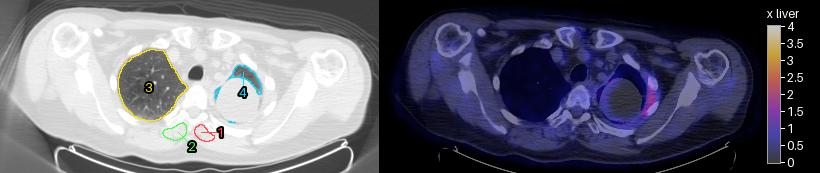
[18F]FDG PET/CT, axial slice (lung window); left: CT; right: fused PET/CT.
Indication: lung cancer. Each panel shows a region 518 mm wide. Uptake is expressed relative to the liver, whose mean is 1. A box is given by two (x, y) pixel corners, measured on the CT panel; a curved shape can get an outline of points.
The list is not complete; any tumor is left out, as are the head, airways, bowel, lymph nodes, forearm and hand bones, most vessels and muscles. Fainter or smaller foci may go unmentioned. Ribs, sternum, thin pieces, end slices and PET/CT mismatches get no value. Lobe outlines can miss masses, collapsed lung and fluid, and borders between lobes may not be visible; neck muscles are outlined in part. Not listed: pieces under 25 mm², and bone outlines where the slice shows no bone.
The slice passes through the chest.
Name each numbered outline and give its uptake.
1: left deep back muscles, mean uptake 0.4 times the liver's
2: right deep back muscles, mean uptake 0.6 times the liver's
3: right upper lobe, mean uptake 0.3 times the liver's
4: left upper lobe
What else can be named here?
Left clavicle: (213, 30)-(238, 48); mean uptake 0.6 times the liver's
Right clavicle: (172, 28)-(192, 46); mean uptake 0.6 times the liver's
Left humerus: (312, 50)-(345, 85); mean uptake 0.3 times the liver's
Right humerus: (53, 23)-(87, 57); mean uptake 0.4 times the liver's
Left scapula: outline (307, 72) (316, 83) (312, 97) (275, 132) (257, 144) (255, 142) (257, 138) (272, 132) (289, 114); mean uptake 0.3 times the liver's
Right scapula: outline (86, 53) (88, 54) (87, 68) (99, 106) (112, 123) (121, 127) (122, 132) (108, 124) (93, 101) (80, 89) (76, 77) (77, 60) and (96, 29)-(100, 35); mean uptake 0.4 times the liver's
Vertebrae (parts of two levels): (183, 88)-(206, 108) and (168, 111)-(187, 126) and (199, 113)-(205, 117) and (189, 117)-(206, 129) and (206, 123)-(215, 132); mean uptake 0.8 times the liver's
Right ribs: (151, 39)-(167, 48) and (128, 45)-(141, 55) and (110, 76)-(116, 90) and (166, 105)-(180, 119) and (119, 110)-(136, 124)
Left ribs: (240, 55)-(255, 69) and (265, 77)-(274, 89) and (264, 102)-(274, 114) and outline (209, 114) (225, 127) (235, 130) (251, 130) (251, 132) (237, 136) (221, 131) (217, 129)
Focal uptake in the chest, left of the midline, next to a left rib, at (259, 89)-(271, 115): peak uptake 1.9 times the liver's mean.